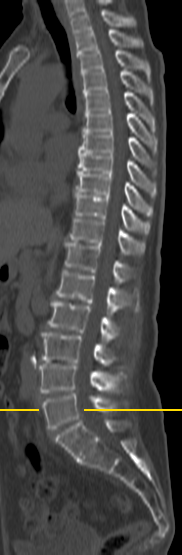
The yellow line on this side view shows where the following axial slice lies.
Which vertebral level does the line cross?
The line runs through the body of L5.
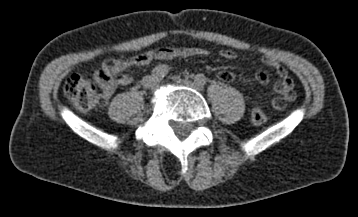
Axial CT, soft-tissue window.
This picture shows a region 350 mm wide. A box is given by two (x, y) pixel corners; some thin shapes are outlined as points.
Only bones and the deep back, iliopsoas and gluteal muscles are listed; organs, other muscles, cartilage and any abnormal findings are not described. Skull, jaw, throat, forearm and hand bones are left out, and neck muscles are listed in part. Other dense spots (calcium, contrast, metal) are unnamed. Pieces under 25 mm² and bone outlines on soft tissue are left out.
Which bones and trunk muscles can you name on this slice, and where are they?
| Structure | Location |
|---|---|
| L5 | (144, 87)-(209, 170) |
| left iliac bone | outline (298, 108) (303, 108) (303, 117) (296, 126) (257, 154) (247, 157) (244, 142) (279, 124) |
| right iliac bone | outline (63, 107) (96, 130) (115, 136) (119, 141) (117, 146) (106, 149) (79, 135) (61, 115) |
| left paraspinal muscles | (190, 147)-(237, 187) |
| right paraspinal muscles | (121, 147)-(175, 187) |
| left psoas muscle | (207, 82)-(243, 121) |
| right psoas muscle | (109, 88)-(145, 121) |